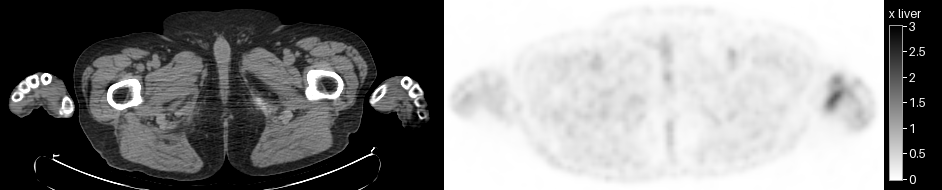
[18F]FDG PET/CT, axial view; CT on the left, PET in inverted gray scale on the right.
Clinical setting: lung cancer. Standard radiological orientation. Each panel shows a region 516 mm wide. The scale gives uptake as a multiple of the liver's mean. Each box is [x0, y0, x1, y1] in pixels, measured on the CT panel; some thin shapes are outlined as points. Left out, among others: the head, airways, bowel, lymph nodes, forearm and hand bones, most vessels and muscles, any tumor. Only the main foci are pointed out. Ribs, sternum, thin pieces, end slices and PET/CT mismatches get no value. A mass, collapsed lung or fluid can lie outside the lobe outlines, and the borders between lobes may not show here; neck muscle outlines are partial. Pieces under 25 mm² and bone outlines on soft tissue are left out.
Level of the upper thighs, below the pelvic bones.
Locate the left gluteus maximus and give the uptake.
At [254, 106, 333, 165]; mean uptake 0.3 times the liver's.
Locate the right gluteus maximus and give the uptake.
At [117, 118, 198, 170]; mean uptake 0.3 times the liver's.
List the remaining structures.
Right femur: [107, 78, 143, 110]; mean uptake 0.3 times the liver's
Left femur: [306, 69, 343, 100]; mean uptake 0.3 times the liver's